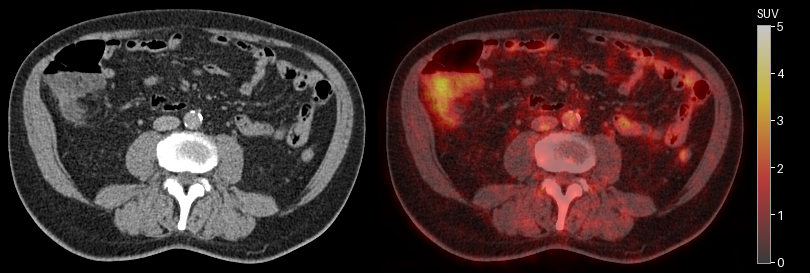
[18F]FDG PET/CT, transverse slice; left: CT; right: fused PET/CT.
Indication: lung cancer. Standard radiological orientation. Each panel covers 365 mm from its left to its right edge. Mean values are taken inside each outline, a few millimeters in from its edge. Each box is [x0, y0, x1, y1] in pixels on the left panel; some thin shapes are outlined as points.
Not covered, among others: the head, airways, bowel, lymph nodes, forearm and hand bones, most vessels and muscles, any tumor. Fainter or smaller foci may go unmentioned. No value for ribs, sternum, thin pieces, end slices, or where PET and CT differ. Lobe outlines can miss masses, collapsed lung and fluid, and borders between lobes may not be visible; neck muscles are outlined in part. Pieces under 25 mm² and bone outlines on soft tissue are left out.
Abdomen.
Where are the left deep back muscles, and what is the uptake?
At [193, 195, 249, 237]; SUVmean 1.0.
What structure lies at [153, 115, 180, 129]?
Inferior vena cava, SUVmean 1.7.
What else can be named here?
Right psoas: [127, 132, 158, 177]; SUVmean 0.8
Aorta: [184, 110, 201, 128]; SUVmean 2.1
Right deep back muscles: [116, 193, 176, 236]; SUVmean 1.0
Left psoas: [217, 135, 241, 182]; SUVmean 0.9
Vertebrae (parts of two levels): [157, 135, 215, 171] and [164, 180, 172, 188] and [201, 180, 210, 189] and outline 173,183 181,187 185,197 194,184 200,184 204,190 201,196 194,197 189,204 184,228 179,228 181,204 168,191 168,186